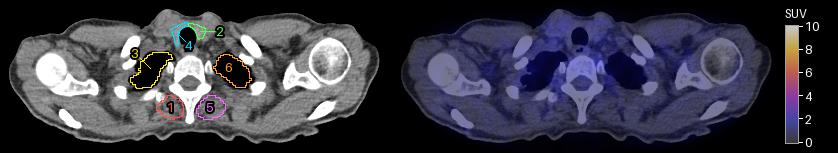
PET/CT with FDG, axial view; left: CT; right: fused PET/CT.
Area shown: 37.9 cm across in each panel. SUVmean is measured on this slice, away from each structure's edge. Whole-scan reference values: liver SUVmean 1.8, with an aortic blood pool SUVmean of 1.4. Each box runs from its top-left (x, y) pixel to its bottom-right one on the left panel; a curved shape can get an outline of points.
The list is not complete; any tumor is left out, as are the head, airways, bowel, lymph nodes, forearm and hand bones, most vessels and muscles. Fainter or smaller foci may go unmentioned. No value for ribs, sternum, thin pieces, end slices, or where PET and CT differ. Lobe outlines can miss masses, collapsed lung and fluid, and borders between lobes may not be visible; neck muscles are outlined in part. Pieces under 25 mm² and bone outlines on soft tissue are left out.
Lower neck and top of the chest.
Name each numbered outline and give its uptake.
1: right deep back muscles, SUVmean about 0.7
2: left thyroid lobe
3: right upper lobe
4: right thyroid lobe
5: left deep back muscles, SUVmean about 0.6
6: left upper lobe
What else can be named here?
Left clavicle: (240, 35) to (260, 58)
Right clavicle: (122, 35) to (139, 56)
Left humerus: (308, 38) to (350, 86); SUVmean about 0.4
Right humerus: (35, 52) to (70, 88); SUVmean about 0.7
Left scapula: (283, 63) to (324, 88) and (310, 101) to (335, 118); SUVmean about 0.8
Right scapula: (50, 75) to (97, 96) and (59, 109) to (80, 127); SUVmean about 0.8
Vertebrae (parts of two levels): (169, 57) to (209, 122) and (156, 94) to (165, 100); SUVmean about 1.3
Right ribs: (123, 58) to (135, 68) and (167, 64) to (172, 72) and (115, 86) to (125, 97) and (146, 90) to (159, 99)
Left ribs: (240, 55) to (252, 64) and (206, 63) to (211, 72) and (252, 83) to (265, 94)